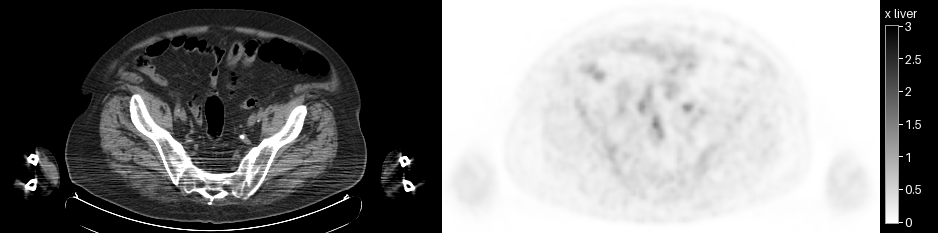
18F-FDG PET/CT, axial slice; CT on the left, PET in inverted gray scale on the right.
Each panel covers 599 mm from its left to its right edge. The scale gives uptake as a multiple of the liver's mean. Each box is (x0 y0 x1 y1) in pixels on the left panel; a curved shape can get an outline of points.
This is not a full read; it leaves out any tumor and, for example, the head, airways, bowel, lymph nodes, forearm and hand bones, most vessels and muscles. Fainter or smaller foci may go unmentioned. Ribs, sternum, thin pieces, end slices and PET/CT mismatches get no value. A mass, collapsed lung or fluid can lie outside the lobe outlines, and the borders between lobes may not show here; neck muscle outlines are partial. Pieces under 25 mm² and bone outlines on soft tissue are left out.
Pelvis.
Anatomy and uptake:
- Left iliac artery: (257 109 261 120)
- Right iliac artery: (171 97 180 117)
- Left iliac vein: (247 114 255 126)
- Right iliac vein: (179 111 186 121)
- Left deep back muscles: (222 198 235 205)
- Right deep back muscles: (190 194 206 204)
- Left gluteus maximus: outline 313,166 321,167 320,173 291,193 267,203 253,202 275,182; mean uptake 0.2 times the liver's
- Right gluteus maximus: (110 162 176 202); mean uptake 0.2 times the liver's
- Left gluteus medius: outline 326,113 331,116 334,127 334,150 331,156 322,161 301,164 278,175 271,175 273,167 287,153 317,135 321,120; mean uptake 0.3 times the liver's
- Right gluteus medius: outline 109,104 113,108 117,127 126,137 156,157 160,161 158,168 151,168 132,160 119,160 104,148 101,139 101,117 104,108; mean uptake 0.3 times the liver's
- Left gluteus minimus: outline 314,107 319,108 322,115 309,139 298,146 281,150 285,144 300,134 308,111; mean uptake 0.2 times the liver's
- Right gluteus minimus: outline 116,99 125,102 130,119 152,142 153,148 149,148 125,130 115,111; mean uptake 0.3 times the liver's
- Left iliopsoas: (260 95 303 137); mean uptake 0.3 times the liver's
- Right iliopsoas: (129 86 171 129); mean uptake 0.4 times the liver's
- Left ilium: outline 300,106 304,106 306,112 299,132 275,152 261,183 248,196 247,175 252,162 253,149 278,133 293,111; mean uptake 0.5 times the liver's
- Right ilium: outline 134,95 140,97 152,120 177,143 182,166 176,184 167,172 156,144 136,127 131,118 130,101; mean uptake 0.6 times the liver's
- Sacrum: outline 178,145 181,146 193,166 210,174 235,172 242,160 252,151 241,195 238,197 232,193 231,183 224,183 222,189 227,193 222,197 213,198 210,204 210,199 198,191 186,192 182,183 183,164; mean uptake 0.4 times the liver's